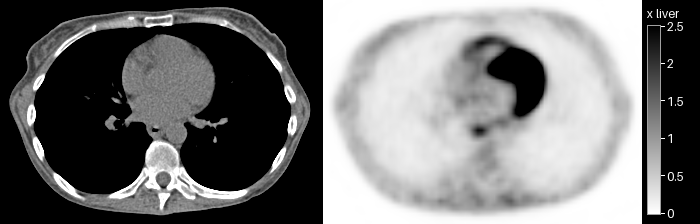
[18F]FDG PET/CT, axial slice; CT on the left, PET in inverted gray scale on the right.
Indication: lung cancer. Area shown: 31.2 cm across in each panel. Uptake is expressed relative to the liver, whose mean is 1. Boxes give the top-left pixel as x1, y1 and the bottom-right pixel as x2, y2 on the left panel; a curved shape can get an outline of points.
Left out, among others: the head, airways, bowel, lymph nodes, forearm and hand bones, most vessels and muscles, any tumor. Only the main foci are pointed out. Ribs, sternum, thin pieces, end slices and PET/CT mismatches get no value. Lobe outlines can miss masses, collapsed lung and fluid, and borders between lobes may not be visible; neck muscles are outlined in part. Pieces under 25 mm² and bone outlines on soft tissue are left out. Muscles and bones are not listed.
The slice passes through the chest.
Left lower lobe, x1=181 y1=93 x2=290 y2=190, mean uptake 0.3 times the liver's. The right lower lobe is at x1=37 y1=105 x2=151 y2=193, mean uptake 0.3 times the liver's. Right middle lobe x1=35 y1=28 x2=154 y2=129: mean uptake 0.3 times the liver's. Left upper lobe x1=160 y1=23 x2=283 y2=109: mean uptake 0.3 times the liver's. Right upper lobe at outline 107,30 128,30 105,49 75,59 46,78 50,66 72,43 87,34 and x1=147 y1=26 x2=159 y2=32. The myocardium is at x1=173 y1=54 x2=216 y2=102, above 2.5 times the liver's mean, the top of the scale. The left atrium is at x1=134 y1=88 x2=192 y2=124, mean uptake 0.9 times the liver's. Right atrium x1=121 y1=51 x2=146 y2=93: mean uptake 0.9 times the liver's. Left ventricle: x1=169 y1=70 x2=204 y2=94. The right ventricle is at x1=149 y1=36 x2=194 y2=65, mean uptake 1.9 times the liver's. The aorta is at x1=166 y1=123 x2=186 y2=144 and x1=147 y1=70 x2=165 y2=89, mean uptake 0.8 times the liver's.